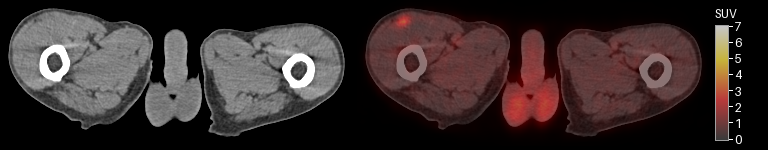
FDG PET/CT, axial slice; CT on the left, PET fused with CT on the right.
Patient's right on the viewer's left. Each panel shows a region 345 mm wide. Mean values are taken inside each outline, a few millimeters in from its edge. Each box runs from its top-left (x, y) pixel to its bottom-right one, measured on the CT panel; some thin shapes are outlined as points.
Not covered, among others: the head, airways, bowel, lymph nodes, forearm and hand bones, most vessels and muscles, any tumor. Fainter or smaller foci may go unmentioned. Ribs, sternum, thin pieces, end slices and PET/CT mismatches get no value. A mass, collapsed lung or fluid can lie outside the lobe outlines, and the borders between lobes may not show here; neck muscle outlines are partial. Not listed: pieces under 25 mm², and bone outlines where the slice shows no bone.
Level of the upper thighs, below the pelvic bones.
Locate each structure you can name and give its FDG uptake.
[{"structure": "left gluteus maximus", "location": "(248, 95) to (285, 114)", "uptake": "SUVmean 0.6"}, {"structure": "right gluteus maximus", "location": "(63, 89) to (90, 107)"}, {"structure": "left femur", "location": "(282, 53) to (314, 88)", "uptake": "SUVmean 0.5"}, {"structure": "right femur", "location": "(39, 44) to (69, 81)", "uptake": "SUVmean 0.6"}]